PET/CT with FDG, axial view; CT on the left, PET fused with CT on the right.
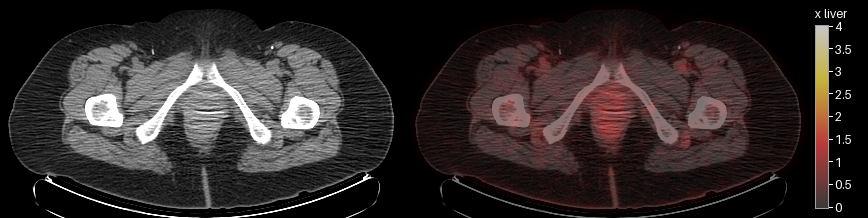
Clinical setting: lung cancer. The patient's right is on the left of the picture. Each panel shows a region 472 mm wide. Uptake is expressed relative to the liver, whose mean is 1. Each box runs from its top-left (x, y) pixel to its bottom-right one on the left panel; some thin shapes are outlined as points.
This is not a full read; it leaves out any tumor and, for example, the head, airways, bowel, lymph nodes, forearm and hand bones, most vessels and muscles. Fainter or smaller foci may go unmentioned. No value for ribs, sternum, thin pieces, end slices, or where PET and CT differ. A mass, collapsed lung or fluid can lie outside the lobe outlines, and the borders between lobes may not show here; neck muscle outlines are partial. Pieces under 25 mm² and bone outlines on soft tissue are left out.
Pelvic level.
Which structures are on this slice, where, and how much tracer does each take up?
| Structure | Location | Uptake |
|---|---|---|
| left gluteus maximus | (240, 130) to (337, 172) | about 0.2 x liver |
| right gluteus maximus | (67, 129) to (169, 172) | about 0.2 x liver |
| left ischium and pubis | outline (212, 64) (223, 81) (240, 95) (252, 114) (269, 131) (269, 138) (265, 143) (253, 138) (246, 119) (232, 97) (223, 88) (208, 80) (207, 69) | about 0.2 x liver |
| right ischium and pubis | outline (195, 65) (201, 69) (200, 80) (180, 93) (163, 117) (156, 135) (142, 143) (137, 135) (137, 128) (158, 112) (169, 95) (187, 80) | about 0.3 x liver |
| left femur | (281, 96) to (319, 129) | about 0.3 x liver |
| right femur | (85, 93) to (122, 126) | about 0.4 x liver |